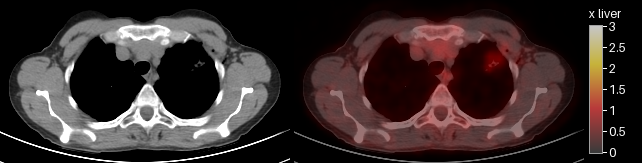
[18F]FDG PET/CT, axial slice; left: CT; right: fused PET/CT.
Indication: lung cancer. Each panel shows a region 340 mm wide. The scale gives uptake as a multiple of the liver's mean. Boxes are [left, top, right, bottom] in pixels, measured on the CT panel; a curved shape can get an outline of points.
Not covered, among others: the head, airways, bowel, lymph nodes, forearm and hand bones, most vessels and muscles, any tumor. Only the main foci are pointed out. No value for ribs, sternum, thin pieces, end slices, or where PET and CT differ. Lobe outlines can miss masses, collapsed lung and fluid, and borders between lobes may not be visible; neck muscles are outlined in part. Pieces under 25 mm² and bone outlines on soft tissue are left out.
Thoracic level.
Left upper lobe [154, 42, 218, 117]: mean uptake 0.2 times the liver's. Right upper lobe, [70, 39, 144, 120], mean uptake 0.2 times the liver's. Left deep back muscles, [151, 125, 172, 139], mean uptake 0.4 times the liver's. Right deep back muscles, [120, 124, 144, 140], mean uptake 0.4 times the liver's. Left clavicle: [159, 37, 169, 44]. The right clavicle is at [118, 38, 126, 44]. The left scapula is at outline 245,87 252,90 242,97 238,111 229,119 227,135 222,135 219,131 205,131 194,136 194,133 201,127 215,128 221,124 237,108 241,91. Right scapula at outline 38,90 48,93 53,112 64,122 69,126 88,128 95,138 78,131 71,132 67,140 62,141 60,139 62,124 50,113 48,101 44,96 37,94. The sternum is at [120, 25, 167, 39]. The vertebrae (parts of two levels) are at [136, 84, 158, 105] and outline 154,106 161,116 168,118 174,124 172,127 160,122 154,123 148,129 138,122 121,126 121,122 132,116 137,109 140,117 144,121 149,121 154,114. The right ribs are at [65, 64, 72, 82] and [69, 97, 76, 108] and outline 132,103 135,109 116,125 100,128 93,126 94,123 108,122 116,119 126,112. The left ribs are at [215, 62, 223, 78] and [216, 92, 221, 104] and outline 160,104 165,110 180,119 205,118 205,120 198,125 177,124 159,109.